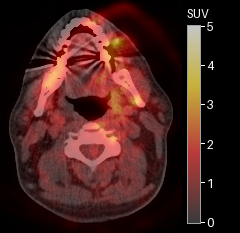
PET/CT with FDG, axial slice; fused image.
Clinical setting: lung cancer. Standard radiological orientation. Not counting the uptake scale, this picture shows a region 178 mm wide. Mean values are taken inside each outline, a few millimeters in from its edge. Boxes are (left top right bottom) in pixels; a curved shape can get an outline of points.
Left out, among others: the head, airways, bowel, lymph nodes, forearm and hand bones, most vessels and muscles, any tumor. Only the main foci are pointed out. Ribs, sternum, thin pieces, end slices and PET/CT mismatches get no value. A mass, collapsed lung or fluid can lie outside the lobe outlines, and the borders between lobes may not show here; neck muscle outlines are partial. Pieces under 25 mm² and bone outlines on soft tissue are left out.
Level of the middle cervical spine.
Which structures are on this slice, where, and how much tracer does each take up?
Outlined structures:
- Cervical vertebrae (parts of two levels): (83 123 98 128) and (65 129 119 171); SUVmean about 1.5
A focus of increased uptake lies at the level of the middle of the neck, over 4 cm in front of the spine, at (104 38 122 61); peak SUV 3.5 in this picture. A focus of increased uptake lies at the level of the middle of the neck, far left of the midline, at (132 97 139 104); peak SUV 3.1 in this picture. A focus of increased uptake lies at the level of the middle of the neck, over 4 cm in front of the spine, right of the midline, at (45 63 59 86); peak SUV 2.9 in this picture.